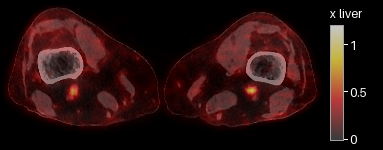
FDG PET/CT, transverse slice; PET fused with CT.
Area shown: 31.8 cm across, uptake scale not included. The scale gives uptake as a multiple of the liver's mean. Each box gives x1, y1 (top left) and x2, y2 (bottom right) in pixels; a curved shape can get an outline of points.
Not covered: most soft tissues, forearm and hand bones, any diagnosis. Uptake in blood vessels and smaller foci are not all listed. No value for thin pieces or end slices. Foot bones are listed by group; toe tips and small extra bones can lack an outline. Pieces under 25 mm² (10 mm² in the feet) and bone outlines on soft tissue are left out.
The slice passes through the thighs.
The left femur is at x1=246 y1=51 x2=285 y2=85, mean uptake 0.1 times the liver's. The right femur is at x1=37 y1=46 x2=84 y2=83, mean uptake 0.1 times the liver's.